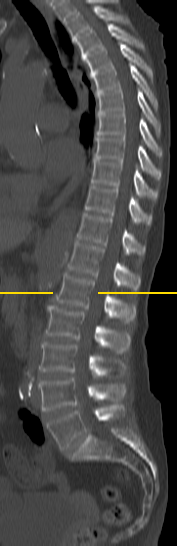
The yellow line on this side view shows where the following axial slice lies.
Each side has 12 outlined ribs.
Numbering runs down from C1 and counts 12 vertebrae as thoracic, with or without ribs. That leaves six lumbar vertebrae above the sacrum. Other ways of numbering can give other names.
The line runs through the body of L2.
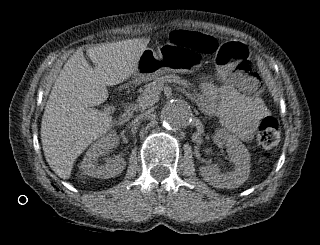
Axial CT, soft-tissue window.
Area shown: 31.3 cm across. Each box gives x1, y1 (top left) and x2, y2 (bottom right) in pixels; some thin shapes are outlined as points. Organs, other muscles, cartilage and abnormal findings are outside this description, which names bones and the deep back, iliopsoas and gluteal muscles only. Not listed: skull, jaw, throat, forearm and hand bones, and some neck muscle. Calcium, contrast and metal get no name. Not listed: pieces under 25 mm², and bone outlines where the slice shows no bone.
The L2 vertebra is at x1=127 y1=132 x2=193 y2=191. The left rib 11 is at x1=276 y1=153 x2=284 y2=169. Left rib 12: x1=242 y1=187 x2=253 y2=194. Right rib 11: x1=34 y1=133 x2=38 y2=148. Right rib 12: x1=62 y1=181 x2=76 y2=191. Left paraspinal muscles: x1=168 y1=189 x2=227 y2=220. Right paraspinal muscles at x1=87 y1=190 x2=155 y2=219. Left psoas muscle at x1=182 y1=144 x2=193 y2=174. The right psoas muscle is at x1=128 y1=152 x2=136 y2=176.